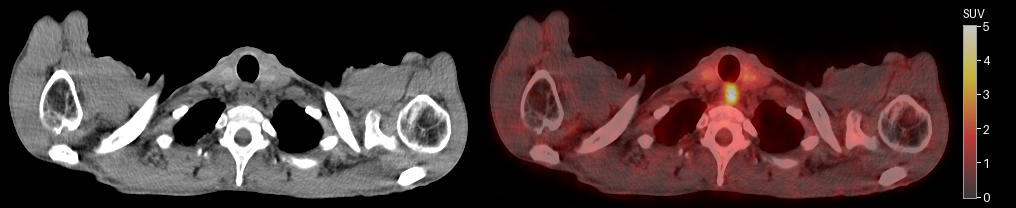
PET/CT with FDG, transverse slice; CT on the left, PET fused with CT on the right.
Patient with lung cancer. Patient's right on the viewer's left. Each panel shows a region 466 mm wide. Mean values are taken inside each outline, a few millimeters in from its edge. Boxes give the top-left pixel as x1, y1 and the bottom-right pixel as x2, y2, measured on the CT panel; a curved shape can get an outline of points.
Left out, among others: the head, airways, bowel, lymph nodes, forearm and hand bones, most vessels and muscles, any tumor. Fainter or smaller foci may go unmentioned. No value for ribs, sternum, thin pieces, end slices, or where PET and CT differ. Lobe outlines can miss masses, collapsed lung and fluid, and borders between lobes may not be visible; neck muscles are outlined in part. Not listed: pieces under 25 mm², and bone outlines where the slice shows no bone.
Lower neck and top of the chest.
The upper lobe of the left lung is at x1=271 y1=102 x2=321 y2=150, mean SUV 0.6. Upper lobe of the right lung x1=174 y1=100 x2=224 y2=142: mean SUV 0.7. Left lobe of the thyroid at x1=259 y1=63 x2=272 y2=86. The right lobe of the thyroid is at x1=222 y1=67 x2=237 y2=89. The left paraspinal muscles are at x1=247 y1=153 x2=279 y2=182, mean SUV 0.8. Right paraspinal muscles x1=204 y1=148 x2=233 y2=179: mean SUV 0.8. The left clavicle is at outline 325,92 332,94 339,103 361,151 354,150 342,140 326,103, mean SUV 0.7. The right clavicle is at outline 155,94 154,107 140,132 119,147 98,151 102,139 125,125, mean SUV 0.8. Left humerus, x1=397 y1=94 x2=450 y2=152, mean SUV 0.6. Right humerus, x1=39 y1=69 x2=81 y2=135, mean SUV 0.6. Left scapula x1=363 y1=114 x2=399 y2=151 and x1=398 y1=167 x2=424 y2=185: mean SUV 1.1. Right scapula, x1=50 y1=143 x2=77 y2=164, mean SUV 0.8. The vertebrae (parts of two levels) are at x1=228 y1=105 x2=263 y2=121 and outline 230,122 255,123 263,138 269,140 269,144 250,154 239,184 236,182 236,159 230,148 219,141, mean SUV 1.6. Right ribs: x1=173 y1=106 x2=187 y2=118 and x1=216 y1=115 x2=226 y2=127 and x1=157 y1=136 x2=172 y2=147. Left ribs at x1=305 y1=106 x2=319 y2=118 and x1=262 y1=119 x2=275 y2=134 and x1=320 y1=137 x2=335 y2=149 and x1=289 y1=158 x2=313 y2=166.
Focal uptake in the lower neck or upper chest, near the midline, next to the spine, at x1=245 y1=85 x2=255 y2=102: peak above the display maximum of SUV 5.